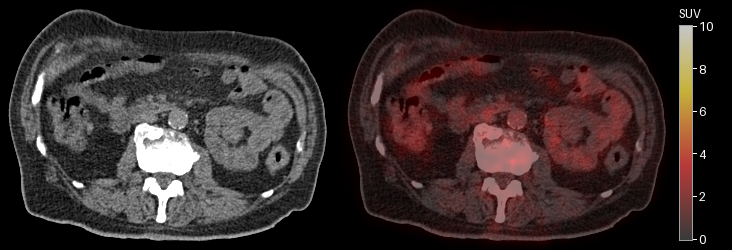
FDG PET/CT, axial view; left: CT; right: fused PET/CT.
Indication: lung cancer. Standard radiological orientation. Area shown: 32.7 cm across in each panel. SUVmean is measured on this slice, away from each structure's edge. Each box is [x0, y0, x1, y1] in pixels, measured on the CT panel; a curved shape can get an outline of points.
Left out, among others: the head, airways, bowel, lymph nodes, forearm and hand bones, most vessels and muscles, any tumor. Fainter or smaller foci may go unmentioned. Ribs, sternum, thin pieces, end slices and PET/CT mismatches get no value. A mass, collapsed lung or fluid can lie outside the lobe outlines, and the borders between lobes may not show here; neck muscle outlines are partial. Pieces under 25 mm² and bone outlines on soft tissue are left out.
Abdomen.
Aorta [168, 108, 187, 128]: SUVmean 1.8. Inferior vena cava: [139, 114, 156, 122]. Left deep back muscles, [168, 192, 241, 225], SUVmean 0.8. Right deep back muscles, [86, 189, 155, 221], SUVmean 0.7. Left psoas, [194, 149, 212, 184], SUVmean 0.7. The right psoas is at [117, 141, 133, 177], SUVmean 0.7. Vertebrae (parts of two levels), [142, 145, 190, 174] and [143, 177, 155, 190] and [173, 180, 182, 194] and [150, 185, 176, 221], SUVmean 1.5. Right ribs at [33, 74, 42, 102] and [37, 135, 44, 153] and [73, 181, 82, 187]. Left ribs at [297, 139, 302, 150] and [262, 191, 272, 196].